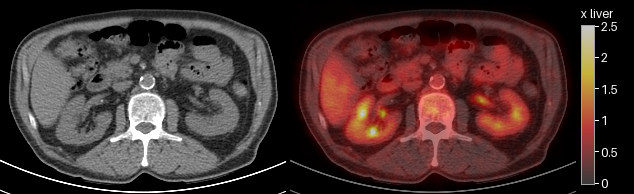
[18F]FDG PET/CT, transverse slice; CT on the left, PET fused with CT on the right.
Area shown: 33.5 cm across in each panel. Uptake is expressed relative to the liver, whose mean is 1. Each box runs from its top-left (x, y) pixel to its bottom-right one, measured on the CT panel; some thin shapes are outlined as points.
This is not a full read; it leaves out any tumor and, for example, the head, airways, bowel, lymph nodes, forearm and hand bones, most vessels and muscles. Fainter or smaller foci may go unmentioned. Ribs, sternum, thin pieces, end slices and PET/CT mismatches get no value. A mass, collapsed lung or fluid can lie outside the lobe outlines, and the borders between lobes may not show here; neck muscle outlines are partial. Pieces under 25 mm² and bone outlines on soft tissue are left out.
Abdomen.
Left kidney, (185, 89) to (238, 136), mean uptake 1.1 times the liver's. Right kidney (57, 96) to (111, 145): mean uptake 1.3 times the liver's. Liver, (30, 51) to (72, 127), mean uptake on this slice 0.9 times the whole liver's mean. Pancreas (107, 57) to (131, 78): mean uptake 0.7 times the liver's. Aorta: (139, 74) to (154, 88). Inferior vena cava at (113, 80) to (130, 91). The left deep back muscles are at (150, 141) to (212, 171), mean uptake 0.3 times the liver's. The right deep back muscles are at (81, 143) to (141, 173), mean uptake 0.3 times the liver's. The left psoas is at (166, 101) to (176, 129). Right psoas at (116, 106) to (124, 129). Vertebra, outline (142, 93) (154, 94) (160, 98) (164, 109) (160, 128) (165, 133) (180, 138) (150, 138) (146, 145) (146, 165) (142, 164) (144, 145) (141, 139) (122, 137) (111, 140) (130, 128) (130, 100), mean uptake 1.0 times the liver's. Right rib: (29, 114) to (34, 125).
Increased uptake in or close to the right kidney lies at (69, 109) to (74, 117) and (79, 128) to (86, 135); brightest of these: peak above 2.5 times the liver's mean, the top of the scale.